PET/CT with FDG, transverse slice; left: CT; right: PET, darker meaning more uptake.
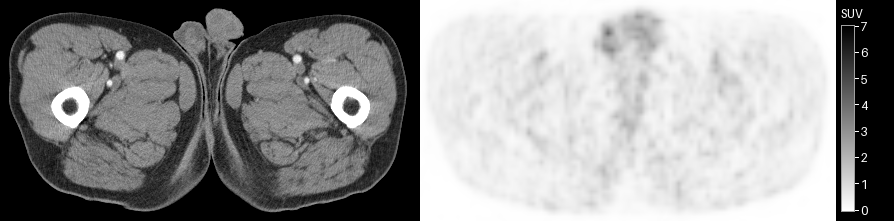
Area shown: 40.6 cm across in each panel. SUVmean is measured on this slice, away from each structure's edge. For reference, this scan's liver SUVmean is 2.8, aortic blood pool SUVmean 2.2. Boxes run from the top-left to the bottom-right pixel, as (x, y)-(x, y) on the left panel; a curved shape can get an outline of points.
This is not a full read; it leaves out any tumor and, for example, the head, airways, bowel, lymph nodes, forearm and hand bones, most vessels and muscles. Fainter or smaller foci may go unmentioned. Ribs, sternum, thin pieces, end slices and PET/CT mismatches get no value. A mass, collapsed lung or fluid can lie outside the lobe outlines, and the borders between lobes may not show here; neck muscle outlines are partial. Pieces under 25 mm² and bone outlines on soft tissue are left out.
Level of the upper thighs, below the pelvic bones.
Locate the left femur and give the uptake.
At (331, 86)-(369, 127); SUVmean 0.4.
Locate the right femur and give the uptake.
At (51, 86)-(89, 127); SUVmean 0.5.
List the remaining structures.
Left gluteus maximus: (285, 139)-(362, 190); SUVmean 0.5
Right gluteus maximus: (66, 142)-(139, 187); SUVmean 0.4